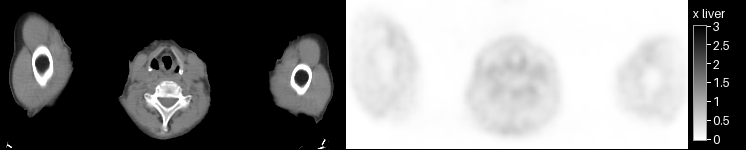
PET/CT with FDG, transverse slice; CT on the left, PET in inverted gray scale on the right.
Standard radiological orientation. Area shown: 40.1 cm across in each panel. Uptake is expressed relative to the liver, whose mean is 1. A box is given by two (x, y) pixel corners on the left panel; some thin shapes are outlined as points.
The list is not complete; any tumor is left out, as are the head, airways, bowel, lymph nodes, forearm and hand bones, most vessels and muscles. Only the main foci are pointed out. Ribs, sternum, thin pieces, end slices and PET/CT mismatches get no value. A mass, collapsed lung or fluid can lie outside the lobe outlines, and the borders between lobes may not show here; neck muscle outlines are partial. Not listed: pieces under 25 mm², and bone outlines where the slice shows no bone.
The slice passes through the middle of the neck.
Left deep back muscles (part) at (172, 114)-(186, 129). Right deep back muscles (part): (143, 112)-(156, 125). Left humerus (291, 63)-(311, 94): mean uptake 0.2 times the liver's. Right humerus, (32, 45)-(52, 84), mean uptake 0.2 times the liver's. Cervical vertebrae (parts of two levels) at (160, 81)-(177, 89) and outline (158, 86) (165, 93) (172, 93) (179, 87) (182, 96) (191, 97) (185, 107) (172, 113) (165, 129) (161, 113) (149, 105) (144, 96) (146, 93) (153, 95).